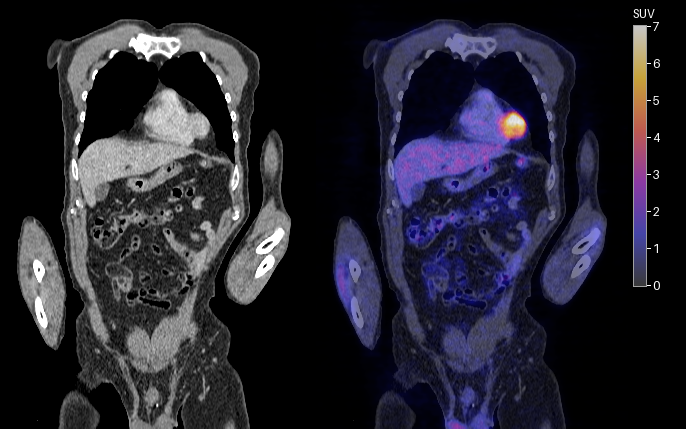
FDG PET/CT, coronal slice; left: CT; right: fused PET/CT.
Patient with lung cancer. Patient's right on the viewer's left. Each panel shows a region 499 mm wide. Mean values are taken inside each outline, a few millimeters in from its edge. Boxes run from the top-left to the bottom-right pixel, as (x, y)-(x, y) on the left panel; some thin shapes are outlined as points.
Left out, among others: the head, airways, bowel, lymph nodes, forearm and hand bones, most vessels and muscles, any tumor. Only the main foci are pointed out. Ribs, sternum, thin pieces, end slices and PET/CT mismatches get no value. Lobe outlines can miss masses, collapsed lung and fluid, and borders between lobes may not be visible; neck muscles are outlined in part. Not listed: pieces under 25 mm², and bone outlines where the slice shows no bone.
The plane lies in the front part of the trunk.
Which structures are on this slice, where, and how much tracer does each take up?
Structures:
- Gallbladder: (94, 182)-(109, 199); mean SUV 1.0
- Liver: (77, 139)-(190, 207); mean SUV 1.9
- Lower lobe of the right lung: (79, 116)-(119, 153); mean SUV 0.3
- Middle lobe of the right lung: (85, 84)-(149, 128); mean SUV 0.3
- Upper lobe of the left lung: outline (190, 52) (199, 54) (201, 61) (215, 77) (225, 99) (229, 119) (231, 120) (229, 124) (231, 138) (234, 141) (232, 158) (224, 149) (218, 147) (216, 133) (207, 114) (197, 108) (187, 96) (179, 93) (171, 85) (167, 85) (159, 76) (159, 71) (166, 62) (180, 58) (183, 54) (189, 54); mean SUV 0.2
- Upper lobe of the right lung: (94, 52)-(156, 93); mean SUV 0.2
- Stomach with its contents: (126, 161)-(182, 192); mean SUV 1.4
- Heart muscle: (186, 111)-(211, 138); peak above the display maximum of SUV 7
- Left ventricle: (194, 118)-(205, 134)
- Right ventricle: (143, 88)-(193, 145); mean SUV 1.5
- Sternum: (138, 34)-(176, 59)
- Right ribs: (108, 51)-(116, 57) and (92, 71)-(96, 80) and (82, 92)-(86, 100) and (80, 112)-(83, 121) and (75, 133)-(79, 143) and (72, 159)-(76, 177)
- Left ribs: (200, 52)-(204, 61) and (216, 75)-(220, 83) and (225, 94)-(229, 102) and (230, 112)-(235, 121) and (232, 131)-(237, 140) and (232, 165)-(238, 188)